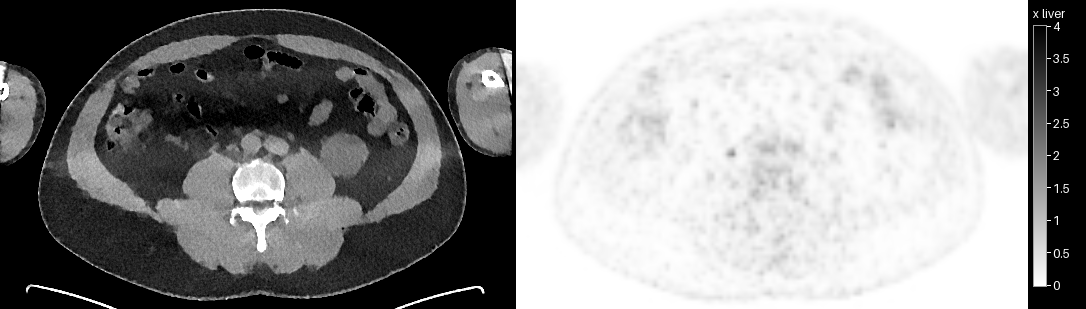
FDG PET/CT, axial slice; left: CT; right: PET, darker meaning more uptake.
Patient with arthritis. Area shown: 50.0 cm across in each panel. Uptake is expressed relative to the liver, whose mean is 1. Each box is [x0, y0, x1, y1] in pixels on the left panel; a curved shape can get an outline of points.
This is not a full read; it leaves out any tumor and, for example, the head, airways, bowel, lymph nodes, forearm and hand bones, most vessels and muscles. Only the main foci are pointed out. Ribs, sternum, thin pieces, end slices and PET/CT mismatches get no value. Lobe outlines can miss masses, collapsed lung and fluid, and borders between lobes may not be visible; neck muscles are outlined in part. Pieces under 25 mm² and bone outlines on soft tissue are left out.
Abdominal level.
Left kidney: [344, 143, 358, 154]. The aorta is at [244, 134, 260, 153]. IVC: [235, 137, 251, 153]. The left paraspinal muscles are at [268, 218, 337, 271], about 0.3 x liver. Right paraspinal muscles, [181, 222, 256, 271], about 0.3 x liver. Left psoas muscle [284, 155, 331, 203]: about 0.2 x liver. The right psoas muscle is at [184, 155, 230, 206], about 0.3 x liver. Vertebra [230, 160, 284, 200] and outline 245,209 251,210 258,217 269,210 277,212 275,219 264,226 264,251 258,251 255,227 248,220 242,220 241,212: about 0.6 x liver.